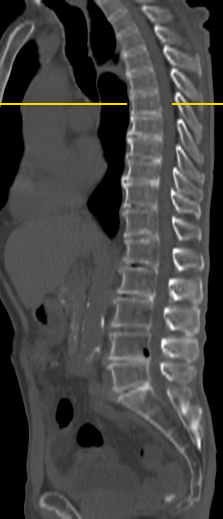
Sagittal CT along the spine; the yellow line, broken over the vertebra, marks the level of the next picture.
The line runs through the body of T7.
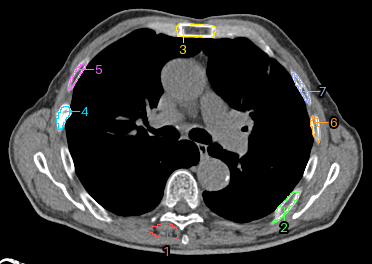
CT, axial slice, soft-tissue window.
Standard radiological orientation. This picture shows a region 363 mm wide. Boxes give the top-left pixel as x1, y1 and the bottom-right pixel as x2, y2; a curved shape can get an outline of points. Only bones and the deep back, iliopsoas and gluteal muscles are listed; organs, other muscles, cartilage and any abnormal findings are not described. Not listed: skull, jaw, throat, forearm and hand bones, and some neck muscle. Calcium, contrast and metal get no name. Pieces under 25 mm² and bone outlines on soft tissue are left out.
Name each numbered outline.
1: right deep back muscles
2: left 7th rib
3: sternum
4: right 5th rib
5: right 4th rib
6: left 5th rib
7: left 4th rib
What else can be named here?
Part of T6: x1=183 y1=235 x2=188 y2=243
T7 vertebra: x1=166 y1=170 x2=197 y2=208 and x1=161 y1=212 x2=202 y2=228
Left 3rd rib: x1=266 y1=47 x2=272 y2=55
Left 6th rib: x1=303 y1=158 x2=316 y2=180
Right 6th rib: x1=61 y1=149 x2=74 y2=179
Right 7th rib: outline 86,193 105,210 106,216 111,220 98,219 90,211 83,199 83,195
Left scapula: outline 334,163 338,166 335,178 308,207 298,216 293,217 313,195 321,190
Right scapula: outline 38,152 43,155 53,179 62,184 68,194 83,205 83,209 70,200 62,189 38,168 34,161 34,155
Left deep back muscles: x1=189 y1=224 x2=220 y2=242